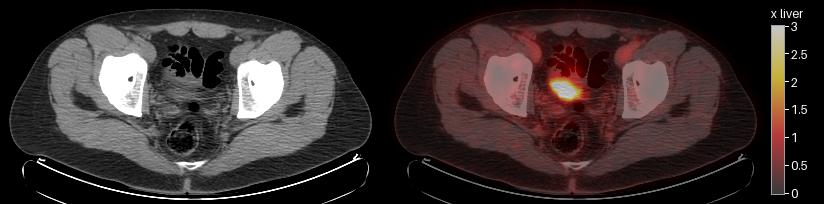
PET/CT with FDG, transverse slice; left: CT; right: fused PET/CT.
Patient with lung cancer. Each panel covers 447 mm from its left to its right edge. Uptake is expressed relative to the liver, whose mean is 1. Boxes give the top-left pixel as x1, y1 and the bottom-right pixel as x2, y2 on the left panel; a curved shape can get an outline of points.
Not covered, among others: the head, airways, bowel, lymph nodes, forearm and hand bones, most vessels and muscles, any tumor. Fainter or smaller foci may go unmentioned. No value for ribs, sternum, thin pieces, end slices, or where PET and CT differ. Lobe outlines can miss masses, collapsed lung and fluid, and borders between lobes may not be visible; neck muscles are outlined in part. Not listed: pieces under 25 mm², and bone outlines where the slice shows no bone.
Pelvic level.
On this slice:
- Left external iliac or femoral artery: x1=243 y1=41 x2=254 y2=50
- Right external iliac or femoral artery: x1=134 y1=36 x2=142 y2=44
- Left external iliac or femoral vein: x1=230 y1=46 x2=246 y2=64
- Right external iliac or femoral vein: x1=141 y1=42 x2=155 y2=61
- Left gluteus maximus: x1=207 y1=119 x2=323 y2=172; about 0.2 x liver
- Right gluteus maximus: x1=61 y1=115 x2=171 y2=172; about 0.3 x liver
- Left gluteus medius: x1=282 y1=68 x2=330 y2=124; about 0.2 x liver
- Right gluteus medius: x1=49 y1=63 x2=88 y2=117; about 0.3 x liver
- Left gluteus minimus: x1=272 y1=59 x2=305 y2=114; about 0.2 x liver
- Right gluteus minimus: x1=78 y1=66 x2=110 y2=107; about 0.3 x liver
- Left iliopsoas muscle: x1=249 y1=35 x2=296 y2=61; about 0.2 x liver
- Right iliopsoas muscle: x1=91 y1=27 x2=140 y2=54; about 0.3 x liver
- Left iliac bone and acetabulum: x1=238 y1=61 x2=282 y2=117; about 0.3 x liver
- Right iliac bone and acetabulum: x1=100 y1=54 x2=146 y2=116; about 0.4 x liver
- Coccyx or lowest sacrum: x1=177 y1=162 x2=203 y2=169
There is also increased uptake at x1=165 y1=80 x2=194 y2=99 (peak above the display maximum of 3 x liver).